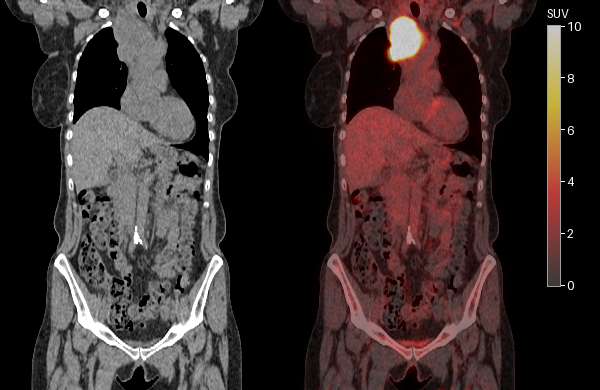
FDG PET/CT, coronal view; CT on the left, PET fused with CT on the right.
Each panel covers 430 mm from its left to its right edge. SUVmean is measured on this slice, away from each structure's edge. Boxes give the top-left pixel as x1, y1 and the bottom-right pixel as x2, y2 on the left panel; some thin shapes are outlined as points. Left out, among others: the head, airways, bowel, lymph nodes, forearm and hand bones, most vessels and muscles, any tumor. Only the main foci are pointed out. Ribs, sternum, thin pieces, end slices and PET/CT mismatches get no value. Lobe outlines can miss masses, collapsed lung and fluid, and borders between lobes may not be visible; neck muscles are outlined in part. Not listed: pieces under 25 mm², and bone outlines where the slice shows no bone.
The plane lies in the middle of the trunk.
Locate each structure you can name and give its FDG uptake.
| Structure | Location | Uptake |
|---|---|---|
| urinary bladder | x1=125 y1=337 x2=157 y2=346 | peak SUV 3.8 in this picture |
| liver | x1=72 y1=107 x2=162 y2=192 | SUVmean 2.3 |
| left lower lobe | x1=176 y1=139 x2=207 y2=158 | - |
| right lower lobe | outline 88,105 99,106 93,106 92,108 83,111 76,118 76,121 73,121 74,111 78,111 79,109 87,107 | - |
| right middle lobe | x1=74 y1=81 x2=125 y2=110 | SUVmean 0.4, well below the liver |
| left upper lobe | x1=165 y1=28 x2=208 y2=143 | SUVmean 0.4, well below the liver |
| right upper lobe | x1=77 y1=28 x2=125 y2=83 | SUVmean 0.3, well below the liver |
| pancreas | x1=114 y1=172 x2=132 y2=192 and x1=156 y1=165 x2=172 y2=179 | SUVmean 1.9, below the liver |
| spleen | x1=190 y1=156 x2=198 y2=160 | - |
| stomach | x1=152 y1=144 x2=178 y2=170 | SUVmean 2.0, similar to the liver |
| left thyroid lobe | x1=146 y1=2 x2=151 y2=20 | - |
| right thyroid lobe | x1=131 y1=4 x2=136 y2=14 | - |
| myocardium | outline 161,96 181,97 186,101 192,112 194,118 193,130 184,140 170,140 154,126 151,109 156,112 163,128 173,137 181,137 190,126 189,116 184,105 178,100 162,100 | SUVmean 1.8, below the liver |
| right atrium | x1=119 y1=86 x2=146 y2=121 | SUVmean 1.6, below the liver |
| left ventricle | x1=151 y1=97 x2=189 y2=136 | SUVmean 2.0, similar to the liver |
| right ventricle | x1=145 y1=109 x2=153 y2=125 | - |
| aorta | x1=133 y1=43 x2=165 y2=102 and x1=135 y1=174 x2=149 y2=233 | SUVmean 1.8, below the liver |
| left common iliac artery | x1=140 y1=236 x2=147 y2=248 | - |
| right common iliac artery | x1=128 y1=234 x2=137 y2=252 | - |
| left external iliac or femoral vein | x1=170 y1=307 x2=175 y2=320 | - |
| right external iliac or femoral vein | x1=103 y1=307 x2=106 y2=318 | - |
| inferior vena cava | x1=124 y1=186 x2=133 y2=213 | - |
| portal and splenic vein | x1=114 y1=156 x2=122 y2=164 | - |
| pulmonary artery | x1=152 y1=69 x2=167 y2=89 | SUVmean 1.9, below the liver |
| left gluteus medius | x1=212 y1=270 x2=224 y2=321 | SUVmean 0.9 |
| right gluteus medius | x1=50 y1=272 x2=61 y2=320 | SUVmean 0.8 |
| left gluteus minimus | x1=205 y1=285 x2=216 y2=325 | SUVmean 0.9 |
| right gluteus minimus | x1=62 y1=277 x2=72 y2=320 | SUVmean 0.9 |
| left iliopsoas | outline 205,266 206,273 202,286 198,289 186,316 180,318 176,314 175,298 176,296 180,298 190,290 and x1=187 y1=334 x2=203 y2=353 | SUVmean 0.8 |
| right iliopsoas | outline 74,272 80,277 88,290 102,300 103,314 100,320 93,318 89,306 77,286 and x1=73 y1=337 x2=90 y2=353 | SUVmean 0.9 |
| left ilium, acetabulum and pubic bone | outline 213,255 217,255 221,259 221,263 208,285 202,306 202,320 194,325 189,325 183,335 172,344 162,346 145,359 142,359 140,349 155,345 166,335 173,324 188,320 195,298 199,289 203,286 | SUVmean 1.6 |
| right ilium, acetabulum and superior pubic ramus | outline 60,253 65,257 92,320 101,322 126,345 132,349 137,349 139,354 137,359 133,359 115,344 109,344 95,335 88,327 84,327 77,320 77,307 74,303 69,283 54,263 | SUVmean 1.7 |
| left clavicle | x1=172 y1=9 x2=180 y2=18 | - |
| right clavicle | x1=99 y1=9 x2=107 y2=18 | - |
| left humerus | x1=226 y1=0 x2=233 y2=3 | - |
| right humerus | x1=39 y1=0 x2=45 y2=3 | - |
| right ribs | x1=102 y1=22 x2=111 y2=27 and x1=86 y1=36 x2=92 y2=40 and x1=77 y1=52 x2=80 y2=59 and x1=73 y1=71 x2=76 y2=80 and x1=69 y1=94 x2=72 y2=102 and x1=69 y1=112 x2=72 y2=121 and x1=66 y1=129 x2=71 y2=138 and x1=67 y1=154 x2=71 y2=164 and x1=69 y1=178 x2=72 y2=188 | - |
| left ribs | x1=170 y1=22 x2=177 y2=29 and x1=187 y1=37 x2=193 y2=44 and x1=201 y1=54 x2=204 y2=61 and x1=205 y1=75 x2=209 y2=81 and x1=209 y1=96 x2=212 y2=104 and x1=207 y1=114 x2=211 y2=121 and x1=209 y1=129 x2=212 y2=140 and x1=208 y1=154 x2=211 y2=164 and x1=205 y1=180 x2=208 y2=188 and x1=204 y1=202 x2=207 y2=205 | - |
Increased uptake in the chest, right of the midline, next to the right upper lobe and the aorta covers x1=113 y1=15 x2=153 y2=63 (peak above SUV 10, the top of the scale).